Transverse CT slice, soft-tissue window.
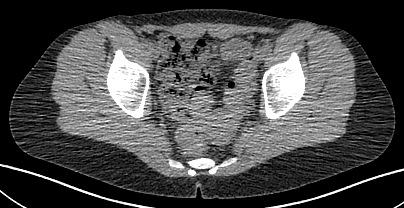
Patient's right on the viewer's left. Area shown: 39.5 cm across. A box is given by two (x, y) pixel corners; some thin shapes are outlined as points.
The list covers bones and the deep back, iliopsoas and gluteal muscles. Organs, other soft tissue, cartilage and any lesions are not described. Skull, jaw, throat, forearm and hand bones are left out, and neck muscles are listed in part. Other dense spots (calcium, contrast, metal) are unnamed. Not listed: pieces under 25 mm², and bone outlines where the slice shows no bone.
Pelvic level.
Structures:
Left iliac bone and acetabulum: (262, 53)-(304, 118)
Right iliac bone and acetabulum: (106, 50)-(148, 117)
Sacrum: (188, 158)-(234, 175) and (169, 159)-(184, 168)
Left gluteus maximus: outline (343, 104) (348, 104) (347, 115) (338, 135) (294, 147) (253, 168) (243, 168) (240, 161) (252, 145) (282, 128) (310, 121)
Right gluteus maximus: outline (60, 101) (151, 139) (167, 159) (171, 171) (158, 171) (133, 152) (110, 141) (69, 131) (61, 124) (58, 115)
Left gluteus medius: (306, 42)-(351, 117)
Right gluteus medius: (54, 42)-(96, 111)
Left gluteus minimus: (299, 48)-(322, 109)
Right gluteus minimus: (88, 50)-(116, 107)
Left iliopsoas muscle: (266, 30)-(303, 61)
Right iliopsoas muscle: (109, 27)-(150, 64)